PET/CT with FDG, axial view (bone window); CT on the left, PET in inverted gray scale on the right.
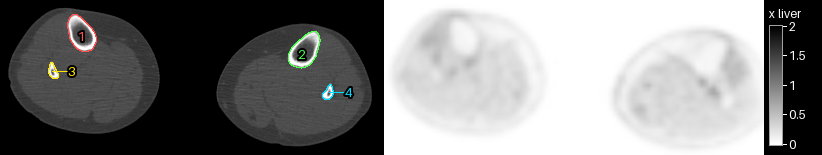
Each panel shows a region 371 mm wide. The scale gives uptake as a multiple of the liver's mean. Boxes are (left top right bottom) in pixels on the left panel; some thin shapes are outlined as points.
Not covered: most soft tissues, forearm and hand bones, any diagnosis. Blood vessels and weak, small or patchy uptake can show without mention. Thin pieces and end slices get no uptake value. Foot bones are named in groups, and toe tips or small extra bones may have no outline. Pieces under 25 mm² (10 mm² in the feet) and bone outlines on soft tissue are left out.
The slice passes through the lower legs.
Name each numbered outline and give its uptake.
1: right tibia, mean uptake 0.1 times the liver's
2: left tibia, mean uptake 0.2 times the liver's
3: right fibula
4: left fibula